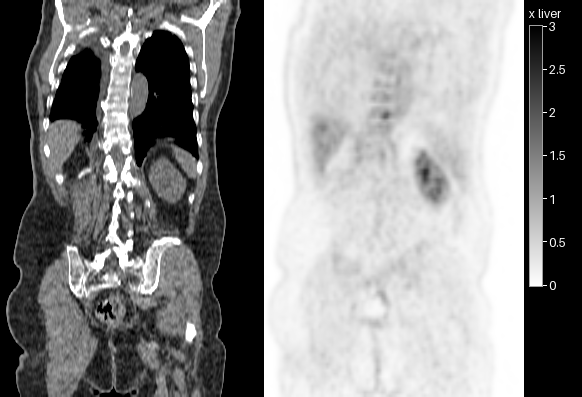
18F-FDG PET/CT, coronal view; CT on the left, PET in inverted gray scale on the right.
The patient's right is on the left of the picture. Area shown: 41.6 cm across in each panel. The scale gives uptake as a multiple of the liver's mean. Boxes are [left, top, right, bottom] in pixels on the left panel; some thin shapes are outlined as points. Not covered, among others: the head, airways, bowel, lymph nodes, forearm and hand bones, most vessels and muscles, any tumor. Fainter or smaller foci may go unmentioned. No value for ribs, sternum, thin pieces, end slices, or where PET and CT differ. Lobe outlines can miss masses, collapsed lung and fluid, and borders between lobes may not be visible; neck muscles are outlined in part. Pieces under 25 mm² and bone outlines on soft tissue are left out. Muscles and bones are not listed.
The plane lies in the back part of the trunk.
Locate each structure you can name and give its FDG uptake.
Left kidney [149, 159, 185, 199]: mean uptake 1.5 times the liver's. Liver [49, 122, 78, 168]: mean uptake on this slice 1.1 times the whole liver's mean. Left lower lobe, [133, 31, 197, 165], mean uptake 0.4 times the liver's. Right lower lobe [50, 47, 101, 140]: mean uptake 0.5 times the liver's. Spleen, [174, 147, 195, 177], mean uptake 0.8 times the liver's. Aorta [130, 72, 148, 115]: mean uptake 0.8 times the liver's.
Increased uptake in or close to the left kidney lies at [158, 169, 164, 180]; peak uptake 2.5 times the liver's mean.